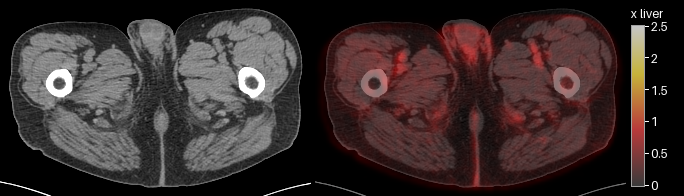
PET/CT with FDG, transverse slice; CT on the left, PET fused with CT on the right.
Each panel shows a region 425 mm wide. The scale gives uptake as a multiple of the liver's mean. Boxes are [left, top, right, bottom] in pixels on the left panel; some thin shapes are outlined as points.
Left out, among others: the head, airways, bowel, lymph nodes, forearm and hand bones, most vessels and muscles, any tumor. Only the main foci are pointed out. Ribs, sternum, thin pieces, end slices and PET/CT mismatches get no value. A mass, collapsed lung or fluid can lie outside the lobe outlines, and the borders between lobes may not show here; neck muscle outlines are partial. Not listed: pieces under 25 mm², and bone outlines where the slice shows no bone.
Level of the upper thighs, below the pelvic bones.
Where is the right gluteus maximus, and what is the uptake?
At [49, 112, 137, 169]; mean uptake 0.2 times the liver's.
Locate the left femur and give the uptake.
At [238, 67, 264, 97]; mean uptake 0.3 times the liver's.
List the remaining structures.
Right femur: [46, 69, 72, 97]; mean uptake 0.2 times the liver's
Left gluteus maximus: [187, 114, 272, 169]; mean uptake 0.2 times the liver's